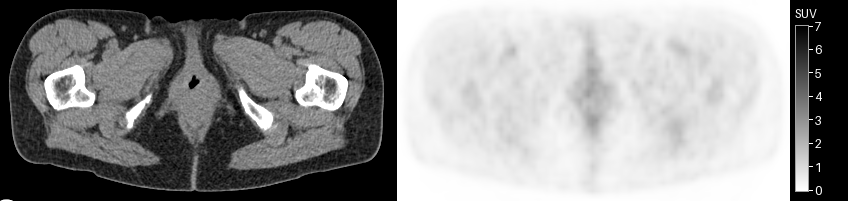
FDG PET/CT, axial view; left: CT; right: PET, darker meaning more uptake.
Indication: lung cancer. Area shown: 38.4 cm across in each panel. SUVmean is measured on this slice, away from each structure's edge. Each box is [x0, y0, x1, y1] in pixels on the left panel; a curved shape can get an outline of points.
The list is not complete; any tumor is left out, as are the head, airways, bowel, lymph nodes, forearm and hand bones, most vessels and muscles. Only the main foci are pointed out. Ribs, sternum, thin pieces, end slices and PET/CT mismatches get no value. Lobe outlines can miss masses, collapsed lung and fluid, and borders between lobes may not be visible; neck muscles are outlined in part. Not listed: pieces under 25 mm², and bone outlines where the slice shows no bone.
Pelvic level.
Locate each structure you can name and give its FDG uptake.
Outlined structures:
Left gluteus maximus: [232, 119, 344, 169]; mean SUV 0.7
Right gluteus maximus: [46, 123, 153, 165]; mean SUV 0.7
Left ischiopubic ramus and ischium: [239, 89, 271, 129]; mean SUV 1.0
Right ischiopubic ramus and ischium: [126, 95, 150, 126]
Left femur: [296, 64, 347, 110]; mean SUV 0.9
Right femur: [44, 65, 94, 109]; mean SUV 0.9